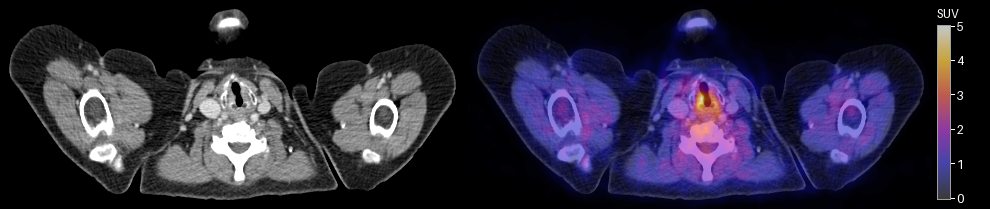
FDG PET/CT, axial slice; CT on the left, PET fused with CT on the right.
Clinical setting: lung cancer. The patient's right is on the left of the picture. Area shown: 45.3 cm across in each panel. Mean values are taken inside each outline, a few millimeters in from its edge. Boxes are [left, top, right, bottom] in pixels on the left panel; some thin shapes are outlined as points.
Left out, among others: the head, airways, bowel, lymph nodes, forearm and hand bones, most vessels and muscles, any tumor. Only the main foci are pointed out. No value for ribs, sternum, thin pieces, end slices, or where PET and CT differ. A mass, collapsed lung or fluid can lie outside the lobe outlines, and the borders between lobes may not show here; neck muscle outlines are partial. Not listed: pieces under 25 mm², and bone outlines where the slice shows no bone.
Level of the middle cervical spine.
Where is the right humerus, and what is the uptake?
At [80, 88, 112, 136]; mean SUV 1.4.
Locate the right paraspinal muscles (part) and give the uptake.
At [203, 153, 230, 176]; mean SUV 1.6.
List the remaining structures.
Right scapula: [91, 144, 114, 160]; mean SUV 1.1
Left scapula: [364, 150, 378, 160]
Left paraspinal muscles (part): [245, 154, 267, 176]; mean SUV 1.6
Left humerus: [370, 98, 397, 136]; mean SUV 1.2
Cervical vertebrae (parts of two levels): [228, 122, 249, 132] and outline 225,127 242,134 253,130 257,140 265,139 264,149 251,153 244,160 241,180 234,178 236,167 230,157 213,149 213,136 222,139